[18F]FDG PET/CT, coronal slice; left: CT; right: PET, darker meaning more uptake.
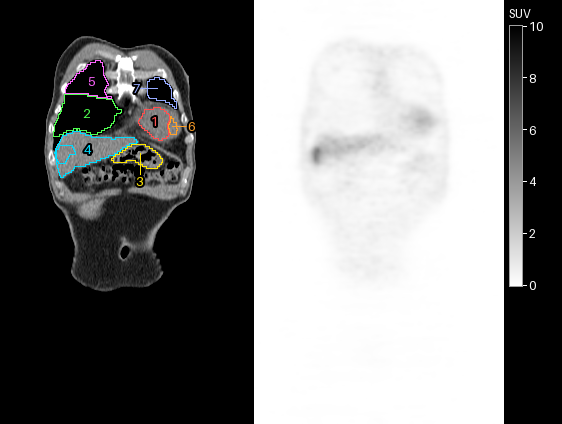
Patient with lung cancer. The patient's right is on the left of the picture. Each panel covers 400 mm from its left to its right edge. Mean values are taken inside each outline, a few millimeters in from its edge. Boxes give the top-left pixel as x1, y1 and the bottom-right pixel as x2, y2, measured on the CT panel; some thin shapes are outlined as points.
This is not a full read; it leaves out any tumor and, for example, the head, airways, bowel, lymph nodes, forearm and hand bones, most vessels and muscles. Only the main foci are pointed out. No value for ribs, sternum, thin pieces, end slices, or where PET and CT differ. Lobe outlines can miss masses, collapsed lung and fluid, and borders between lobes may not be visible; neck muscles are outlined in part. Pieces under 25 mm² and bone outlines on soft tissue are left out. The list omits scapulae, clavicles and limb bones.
The plane lies in the front part of the trunk.
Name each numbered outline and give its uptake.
1: right ventricle, SUVmean 1.7
2: right middle lobe, SUVmean 0.4
3: stomach, SUVmean 0.6
4: liver, SUVmean 1.8
5: right upper lobe, SUVmean 0.2
6: myocardium
7: left upper lobe, SUVmean 0.3
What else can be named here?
Right lower lobe: x1=54 y1=137 x2=58 y2=145
Sternum: x1=116 y1=56 x2=135 y2=98
Right ribs: x1=76 y1=64 x2=83 y2=70 and x1=61 y1=84 x2=65 y2=93 and x1=55 y1=107 x2=59 y2=112 and x1=48 y1=124 x2=52 y2=132 and x1=48 y1=150 x2=53 y2=162
Left ribs: x1=161 y1=69 x2=165 y2=78 and x1=174 y1=90 x2=177 y2=98 and x1=182 y1=114 x2=185 y2=121
There is increased uptake at x1=59 y1=148 x2=65 y2=160 (peak SUV 5.1 in this picture).